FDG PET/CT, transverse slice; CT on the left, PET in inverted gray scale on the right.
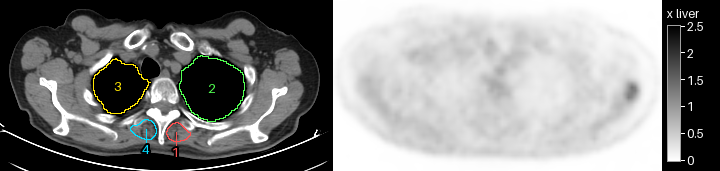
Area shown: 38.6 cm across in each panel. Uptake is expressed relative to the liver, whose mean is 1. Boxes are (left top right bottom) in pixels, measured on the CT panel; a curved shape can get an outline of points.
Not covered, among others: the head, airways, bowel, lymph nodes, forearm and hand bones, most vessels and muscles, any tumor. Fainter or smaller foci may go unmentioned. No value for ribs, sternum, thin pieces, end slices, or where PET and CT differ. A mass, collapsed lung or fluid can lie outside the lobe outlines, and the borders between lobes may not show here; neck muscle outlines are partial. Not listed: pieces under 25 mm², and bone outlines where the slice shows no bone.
The slice passes through the chest.
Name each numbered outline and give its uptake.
1: left deep back muscles, mean uptake 0.5 times the liver's
2: left upper lobe, mean uptake 0.2 times the liver's
3: right upper lobe, mean uptake 0.3 times the liver's
4: right deep back muscles, mean uptake 0.5 times the liver's
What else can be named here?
Left clavicle: (173 33 193 50); mean uptake 0.5 times the liver's
Right clavicle: (124 31 145 48); mean uptake 0.5 times the liver's
Left scapula: outline 282,87 286,88 285,93 276,98 271,111 259,123 258,127 266,135 266,139 254,141 247,129 240,129 210,141 220,132 254,123 270,107 272,90
Right scapula: outline 41,78 56,83 57,100 68,112 99,123 109,130 78,119 70,119 67,133 56,133 54,129 60,123 61,115 53,104 51,92 40,83
Vertebrae (parts of two levels): (151 78 177 103) and outline 151,109 156,109 163,116 169,113 179,114 165,127 162,143 158,139 158,124 147,114 147,111 and (134 119 141 124) and (182 120 193 129); mean uptake 0.7 times the liver's
Right ribs: (91 54 111 73) and (84 90 96 105) and (98 114 113 122) and (123 117 133 123)
Left ribs: (202 47 218 55) and (245 67 254 83) and (241 95 251 112) and outline 183,111 190,113 200,120 209,123 223,123 226,126 221,129 196,126